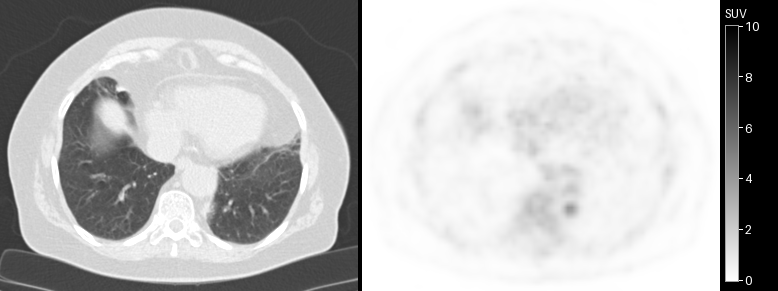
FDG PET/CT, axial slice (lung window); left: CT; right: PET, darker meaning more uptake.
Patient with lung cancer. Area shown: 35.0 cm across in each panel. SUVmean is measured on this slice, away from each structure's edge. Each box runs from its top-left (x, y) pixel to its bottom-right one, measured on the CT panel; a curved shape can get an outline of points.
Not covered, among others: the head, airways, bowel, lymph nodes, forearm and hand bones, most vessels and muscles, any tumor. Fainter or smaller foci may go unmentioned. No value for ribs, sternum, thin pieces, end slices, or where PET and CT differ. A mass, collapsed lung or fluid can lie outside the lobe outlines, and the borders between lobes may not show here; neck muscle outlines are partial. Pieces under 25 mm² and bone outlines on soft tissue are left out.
Level of the lung bases and upper abdomen.
[{"structure": "liver", "location": "(102, 102) to (124, 129)"}, {"structure": "lower lobe of the left lung", "location": "(206, 135) to (302, 243)", "uptake": "mean SUV 0.4 outside the focus"}, {"structure": "lower lobe of the right lung", "location": "(57, 109) to (175, 240)", "uptake": "mean SUV 0.4"}, {"structure": "middle lobe of the right lung", "location": "(63, 76) to (135, 125)", "uptake": "mean SUV 0.5"}, {"structure": "heart muscle", "location": "(200, 95) to (267, 154)", "uptake": "mean SUV 0.8"}, {"structure": "right atrium", "location": "(145, 102) to (184, 148)", "uptake": "mean SUV 1.4"}, {"structure": "left ventricle", "location": "(219, 102) to (261, 138)", "uptake": "mean SUV 0.9"}, {"structure": "right ventricle", "location": "(173, 84) to (247, 131)", "uptake": "mean SUV 1.2"}, {"structure": "aorta", "location": "(180, 164) to (216, 195)", "uptake": "mean SUV 1.4"}, {"structure": "IVC", "location": "(146, 135) to (179, 161)", "uptake": "mean SUV 1.0"}, {"structure": "left paraspinal muscles", "location": "(179, 243) to (228, 262)", "uptake": "mean SUV 0.7"}, {"structure": "right paraspinal muscles", "location": "(123, 241) to (170, 257)", "uptake": "mean SUV 0.5"}, {"structure": "vertebrae (parts of two levels)", "location": "(149, 192) to (202, 246) and (171, 244) to (176, 255)", "uptake": "mean SUV 2.0"}, {"structure": "right ribs", "location": "(59, 92) to (73, 115) and (51, 155) to (58, 185) and (123, 216) to (158, 245) and (74, 224) to (99, 245)"}, {"structure": "left ribs", "location": "(291, 101) to (304, 128) and (300, 164) to (307, 191) and (257, 221) to (287, 246) and (193, 222) to (199, 230) and (208, 236) to (232, 248)"}]
There is a focus of increased uptake at the edge of the lower lobe of the left lung (SUV up to 4.0 here), at (203, 204) to (213, 213).